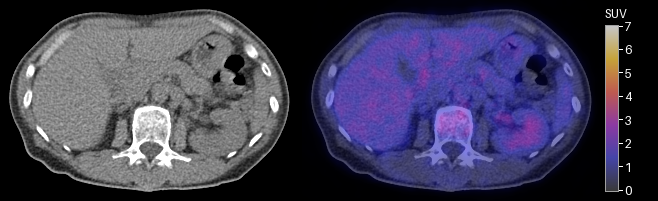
18F-FDG PET/CT, transverse slice; left: CT; right: fused PET/CT.
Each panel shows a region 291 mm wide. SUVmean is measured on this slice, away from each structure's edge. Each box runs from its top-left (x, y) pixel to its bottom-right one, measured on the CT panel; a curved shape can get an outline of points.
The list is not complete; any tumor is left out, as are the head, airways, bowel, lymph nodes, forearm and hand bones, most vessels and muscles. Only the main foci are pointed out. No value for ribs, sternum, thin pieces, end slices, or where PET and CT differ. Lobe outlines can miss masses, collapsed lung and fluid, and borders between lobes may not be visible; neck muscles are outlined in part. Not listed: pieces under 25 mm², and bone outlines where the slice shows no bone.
Abdomen.
The gallbladder is at (102, 68) to (111, 80). Left kidney (190, 108) to (246, 153): SUVmean 2.0, above the liver. The liver is at (33, 25) to (207, 149), SUVmean 1.7. Pancreas, (128, 59) to (207, 93), SUVmean 1.5, similar to the liver. The spleen is at (253, 111) to (264, 130). The stomach is at (192, 36) to (231, 76), SUVmean 1.5, similar to the liver. The aorta is at (152, 84) to (167, 100), SUVmean 1.5, similar to the liver. Inferior vena cava (119, 81) to (146, 100): SUVmean 1.2, below the liver. The left deep back muscles are at (153, 162) to (220, 186), SUVmean 0.7. Right deep back muscles, (78, 158) to (144, 186), SUVmean 0.7. Left psoas at (175, 121) to (184, 147). Right psoas at (115, 121) to (126, 144). Vertebra, outline (148, 105) (167, 111) (167, 146) (189, 161) (172, 158) (169, 161) (171, 167) (168, 166) (161, 158) (156, 158) (164, 147) (152, 140) (138, 145) (144, 157) (138, 157) (132, 163) (127, 155) (113, 157) (132, 146) (136, 108), SUVmean 2.0. Right ribs at (27, 65) to (34, 76) and (24, 90) to (30, 106) and (36, 127) to (47, 140). Left ribs at (249, 48) to (257, 56) and (262, 64) to (269, 75) and (270, 96) to (277, 110) and (250, 133) to (261, 144).